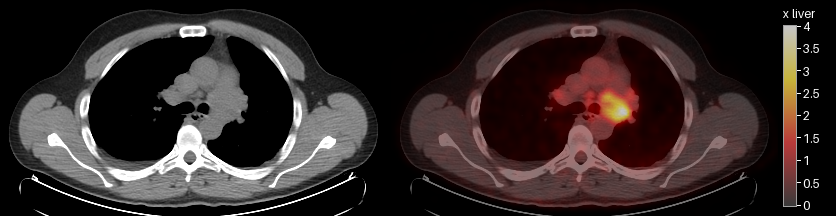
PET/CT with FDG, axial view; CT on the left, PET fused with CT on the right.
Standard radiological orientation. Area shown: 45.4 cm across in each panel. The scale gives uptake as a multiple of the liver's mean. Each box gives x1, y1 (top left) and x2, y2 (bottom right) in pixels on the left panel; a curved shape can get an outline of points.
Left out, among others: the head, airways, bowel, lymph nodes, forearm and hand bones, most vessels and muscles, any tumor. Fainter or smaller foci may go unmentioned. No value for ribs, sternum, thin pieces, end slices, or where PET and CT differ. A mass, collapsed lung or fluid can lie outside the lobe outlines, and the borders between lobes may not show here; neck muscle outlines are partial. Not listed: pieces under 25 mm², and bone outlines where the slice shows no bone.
Thoracic level.
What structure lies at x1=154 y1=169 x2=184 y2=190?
Right deep back muscles, mean uptake 0.3 times the liver's.
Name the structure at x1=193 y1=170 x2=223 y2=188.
Left deep back muscles, mean uptake 0.3 times the liver's.
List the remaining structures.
Left scapula: outline 327,136 335,140 330,147 319,148 306,162 284,172 279,176 275,184 270,186 281,172 305,161 322,139
Vertebrae (parts of two levels): x1=182 y1=126 x2=200 y2=143 and outline 180,131 183,131 181,139 185,144 195,145 197,140 200,156 215,164 218,171 200,165 191,171 174,166 163,173 159,172 166,163 179,155 177,136 and x1=186 y1=175 x2=189 y2=180
Left upper lobe: x1=228 y1=37 x2=292 y2=148; mean uptake 0.3 times the liver's
Right lower lobe: x1=99 y1=116 x2=182 y2=168; mean uptake 0.3 times the liver's
Right upper lobe: x1=88 y1=37 x2=212 y2=142; mean uptake 0.2 times the liver's
Pulmonary artery: x1=210 y1=75 x2=235 y2=117; overlapped by the focus
Left lower lobe: x1=208 y1=126 x2=278 y2=166; mean uptake 0.5 times the liver's
Sternum: x1=179 y1=26 x2=205 y2=37
Aorta: x1=190 y1=58 x2=215 y2=84 and x1=199 y1=115 x2=223 y2=139; mean uptake 0.7 times the liver's
Left ribs: x1=264 y1=48 x2=287 y2=80 and x1=293 y1=101 x2=300 y2=126 and x1=281 y1=137 x2=294 y2=160 and outline 203,145 211,154 235,169 243,171 266,169 266,173 258,178 231,174 203,155 201,151
Right ribs: x1=102 y1=49 x2=125 y2=76 and x1=81 y1=97 x2=89 y2=115 and x1=83 y1=129 x2=96 y2=155 and outline 175,146 177,149 175,156 147,175 134,179 119,179 111,172 113,169 126,172 144,170 166,157
Right scapula: outline 51,134 56,134 75,158 99,172 111,185 106,185 95,171 76,161 63,146 50,145 48,136
A focus of increased uptake lies at the edge of the pulmonary artery, at x1=207 y1=93 x2=241 y2=123; peak over 4 x liver, where the scale ends. There is a focus of increased uptake in the chest, left of the midline, next to the pulmonary artery and the left upper lobe (peak uptake 1.5 times the liver's mean), at x1=238 y1=92 x2=242 y2=99. A focus of increased uptake lies in the chest, near the midline, at x1=197 y1=95 x2=200 y2=103; peak uptake 1.4 times the liver's mean.